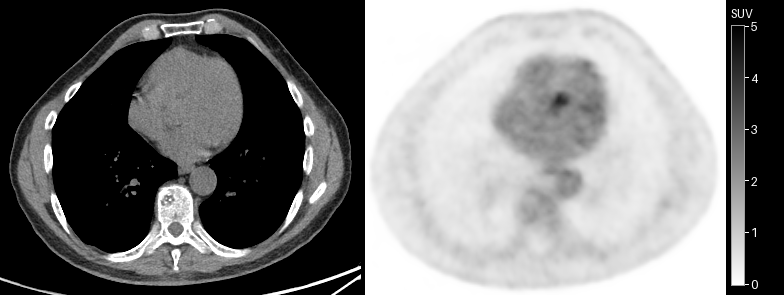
PET/CT with FDG, axial slice; CT on the left, PET in inverted gray scale on the right.
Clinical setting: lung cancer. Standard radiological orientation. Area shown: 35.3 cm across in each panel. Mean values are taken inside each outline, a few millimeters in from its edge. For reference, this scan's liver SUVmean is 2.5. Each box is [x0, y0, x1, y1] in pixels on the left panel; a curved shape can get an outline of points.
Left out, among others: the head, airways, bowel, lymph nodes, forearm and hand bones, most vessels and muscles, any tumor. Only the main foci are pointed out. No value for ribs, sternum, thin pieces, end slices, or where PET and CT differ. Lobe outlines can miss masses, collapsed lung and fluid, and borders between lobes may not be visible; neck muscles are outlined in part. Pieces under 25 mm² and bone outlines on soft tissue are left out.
Chest.
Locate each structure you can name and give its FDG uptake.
The left lower lobe is at [200, 92, 304, 248], SUVmean 0.6, well below the liver. Right lower lobe, [52, 134, 176, 251], SUVmean 0.6, well below the liver. The right middle lobe is at [52, 38, 170, 143], SUVmean 0.4, well below the liver. Left upper lobe outline 200,35 230,35 247,41 272,64 287,86 288,91 268,100 241,131 246,116 242,72 233,60 199,42 197,37: SUVmean 0.4, well below the liver. Myocardium outline 212,57 222,57 233,64 245,93 241,128 233,138 223,143 217,143 215,139 231,125 236,111 235,90 228,73 222,67 214,67 203,96 197,101 184,98 200,67: SUVmean 2.1, below the liver. The left atrium is at [160, 123, 214, 160], SUVmean 2.1, below the liver. The right atrium is at [123, 92, 165, 140], SUVmean 2.0, below the liver. The left ventricle is at [181, 67, 235, 138], SUVmean 2.4, similar to the liver. Right ventricle [148, 48, 208, 102]: SUVmean 1.9, below the liver. Aorta, [189, 166, 216, 194], SUVmean 2.2, similar to the liver. Left deep back muscles, [180, 247, 223, 271], SUVmean 0.8. Right deep back muscles [139, 247, 170, 270]: SUVmean 0.8. The left scapula is at [310, 183, 325, 202]. Sternum at [161, 21, 204, 36]. Vertebrae (parts of two levels), [146, 186, 207, 253] and [171, 249, 179, 263], SUVmean 1.7. Right ribs: [65, 83, 79, 101] and [45, 112, 55, 129] and [45, 146, 52, 172] and [51, 196, 68, 233] and outline 155,229 156,233 140,255 128,260 110,258 112,255 136,247. Left ribs: [288, 84, 302, 106] and [304, 119, 313, 136] and [303, 149, 311, 173] and [280, 193, 301, 232] and outline 195,223 219,244 242,252 242,254 236,256 218,254 195,230.